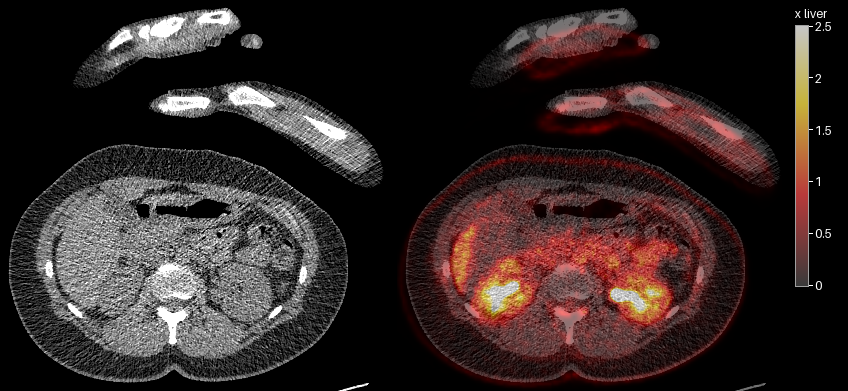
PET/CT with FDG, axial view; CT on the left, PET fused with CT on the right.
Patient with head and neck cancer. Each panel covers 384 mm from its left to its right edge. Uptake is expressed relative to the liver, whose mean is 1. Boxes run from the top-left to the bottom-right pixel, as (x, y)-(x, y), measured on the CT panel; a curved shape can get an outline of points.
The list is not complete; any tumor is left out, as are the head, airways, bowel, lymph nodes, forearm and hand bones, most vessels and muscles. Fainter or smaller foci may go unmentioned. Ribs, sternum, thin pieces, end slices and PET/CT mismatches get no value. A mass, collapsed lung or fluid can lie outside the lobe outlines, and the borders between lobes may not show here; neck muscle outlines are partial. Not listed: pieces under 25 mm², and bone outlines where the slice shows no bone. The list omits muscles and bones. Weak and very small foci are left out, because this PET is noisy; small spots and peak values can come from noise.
Abdomen.
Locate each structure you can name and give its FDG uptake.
Gallbladder (106, 196)-(133, 229): about 0.2 x liver. The left kidney is at (209, 270)-(268, 321), about 2.1 x liver. Right kidney, (103, 270)-(141, 312), about 1.3 x liver. The liver is at outline (128, 188) (139, 188) (145, 198) (168, 193) (201, 198) (182, 204) (149, 206) (141, 198) (125, 203) (109, 195) (105, 199) (105, 210) (124, 242) (122, 249) (125, 253) (118, 264) (121, 272) (105, 288) (102, 306) (95, 310) (80, 309) (63, 293) (57, 281) (54, 256) (60, 236) (69, 216) (89, 198), here 0.7 times the whole liver's mean. Pancreas, (139, 222)-(184, 246), about 0.5 x liver. Spleen: (275, 277)-(290, 298). Stomach with its contents, (151, 199)-(242, 227), about 0.1 x liver. The aorta is at (174, 248)-(190, 263). The IVC is at (140, 248)-(164, 261), about 0.8 x liver.
Increased uptake in or close to the left kidney lies at (214, 288)-(249, 311) and (250, 289)-(261, 296); brightest of these: peak above the display maximum of 2.5 x liver. Increased uptake in or close to the right kidney lies at (87, 281)-(121, 312); peak above the display maximum of 2.5 x liver.